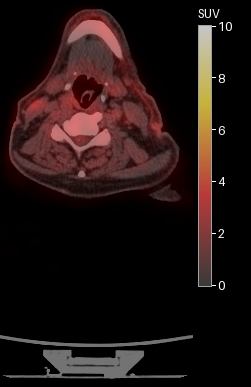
18F-FDG PET/CT, transverse slice; fused image.
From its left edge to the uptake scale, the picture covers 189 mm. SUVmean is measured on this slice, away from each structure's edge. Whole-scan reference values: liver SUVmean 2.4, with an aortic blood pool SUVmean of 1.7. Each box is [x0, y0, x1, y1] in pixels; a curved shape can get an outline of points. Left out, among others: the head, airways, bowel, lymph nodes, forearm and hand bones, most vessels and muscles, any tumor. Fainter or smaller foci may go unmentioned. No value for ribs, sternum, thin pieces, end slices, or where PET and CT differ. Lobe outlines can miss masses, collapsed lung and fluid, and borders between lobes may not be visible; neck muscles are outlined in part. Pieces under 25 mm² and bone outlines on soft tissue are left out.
Level of the middle cervical spine.
| Structure | Location | Uptake |
|---|---|---|
| cervical vertebrae (parts of two levels) | [63, 113, 101, 134] and outline 56,124 77,147 89,144 105,129 109,133 109,140 90,144 77,152 69,141 53,138 51,133 and [96, 142, 107, 144] | SUVmean 2.5 |